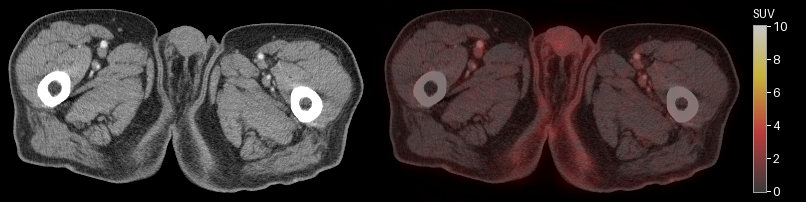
FDG PET/CT, transverse slice; CT on the left, PET fused with CT on the right.
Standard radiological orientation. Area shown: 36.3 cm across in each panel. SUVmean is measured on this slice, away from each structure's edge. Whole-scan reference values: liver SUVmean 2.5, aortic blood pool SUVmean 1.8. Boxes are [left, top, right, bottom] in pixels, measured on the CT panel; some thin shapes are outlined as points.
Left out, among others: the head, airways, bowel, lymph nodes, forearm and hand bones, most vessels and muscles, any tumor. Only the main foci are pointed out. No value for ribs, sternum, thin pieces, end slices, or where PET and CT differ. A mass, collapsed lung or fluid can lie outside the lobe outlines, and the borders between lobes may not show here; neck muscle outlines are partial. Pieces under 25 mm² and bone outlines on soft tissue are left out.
Upper thighs.
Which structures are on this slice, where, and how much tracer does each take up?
On this slice:
- Left gluteus maximus: [255, 137, 320, 171]; mean SUV 0.5
- Right gluteus maximus: [35, 120, 99, 162]; mean SUV 0.5
- Left femur: [290, 86, 322, 122]; mean SUV 0.5
- Right femur: [37, 71, 70, 106]; mean SUV 0.4